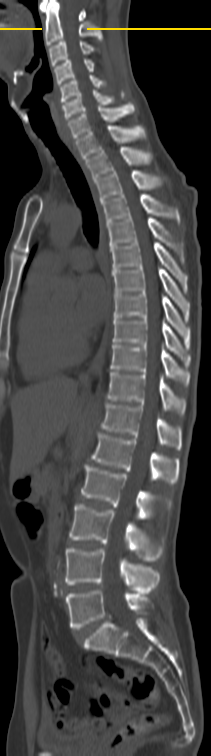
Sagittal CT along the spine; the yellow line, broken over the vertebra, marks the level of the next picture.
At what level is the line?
Level: C2.
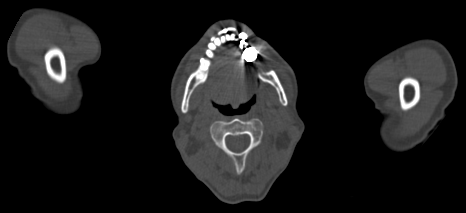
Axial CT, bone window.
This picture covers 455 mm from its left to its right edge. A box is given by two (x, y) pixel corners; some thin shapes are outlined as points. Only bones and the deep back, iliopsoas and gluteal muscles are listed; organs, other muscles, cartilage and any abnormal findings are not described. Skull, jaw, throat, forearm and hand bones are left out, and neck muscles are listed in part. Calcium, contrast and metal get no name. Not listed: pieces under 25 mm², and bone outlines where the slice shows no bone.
C2 vertebra: (210, 118)-(263, 174). The left humerus is at (399, 75)-(420, 110). Right humerus: (44, 45)-(66, 83).